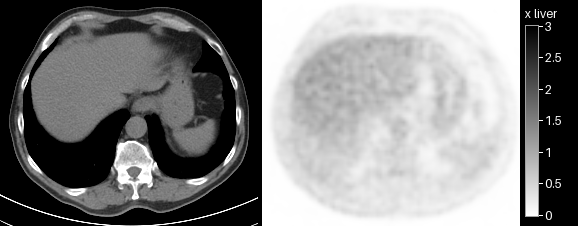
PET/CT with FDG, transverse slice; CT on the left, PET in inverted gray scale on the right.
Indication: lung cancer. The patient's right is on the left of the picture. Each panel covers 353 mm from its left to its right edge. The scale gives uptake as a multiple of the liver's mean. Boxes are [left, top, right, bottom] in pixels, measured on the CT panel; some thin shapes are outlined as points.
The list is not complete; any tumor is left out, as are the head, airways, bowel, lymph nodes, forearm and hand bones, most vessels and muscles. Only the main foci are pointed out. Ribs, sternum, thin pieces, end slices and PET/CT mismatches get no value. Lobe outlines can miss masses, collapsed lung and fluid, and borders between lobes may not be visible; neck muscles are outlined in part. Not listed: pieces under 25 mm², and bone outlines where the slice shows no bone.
Lower chest and upper abdomen.
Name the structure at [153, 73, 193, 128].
Stomach, mean uptake 0.6 times the liver's.
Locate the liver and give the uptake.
At [31, 33, 161, 139]; here 0.9 times the whole liver's mean.
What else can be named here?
Aorta: [126, 115, 147, 138]; mean uptake 0.7 times the liver's
Spleen: [174, 120, 213, 152]
Left deep back muscles: [140, 181, 187, 200]; mean uptake 0.3 times the liver's
Left lower lobe: outline 219,74 228,75 234,96 234,135 229,152 217,166 204,175 198,177 168,175 158,166 154,157 146,117 151,118 155,115 159,120 163,139 174,155 183,158 205,156 219,141 222,133 225,98 224,80; mean uptake 0.3 times the liver's
Vertebrae (parts of two levels): [114, 141, 152, 186] and [122, 179, 147, 199]; mean uptake 0.5 times the liver's
Left ribs: [212, 43, 221, 54] and [230, 76, 236, 89] and [236, 107, 240, 124] and [224, 147, 235, 164] and [153, 163, 157, 170] and [186, 178, 206, 184]
Right ribs: [22, 74, 28, 89] and [18, 114, 23, 132] and [27, 155, 40, 173] and [66, 189, 85, 194]
Left upper lobe: [195, 42, 227, 73]
Right deep back muscles: [85, 184, 130, 206]; mean uptake 0.3 times the liver's
Right lower lobe: outline 54,42 29,78 30,107 44,131 56,141 76,144 84,141 101,122 112,114 121,110 126,110 129,114 118,133 113,161 106,176 93,185 70,187 60,184 44,173 28,151 24,130 25,89 33,66 41,54; mean uptake 0.5 times the liver's
Inferior vena cava: [105, 97, 121, 110]